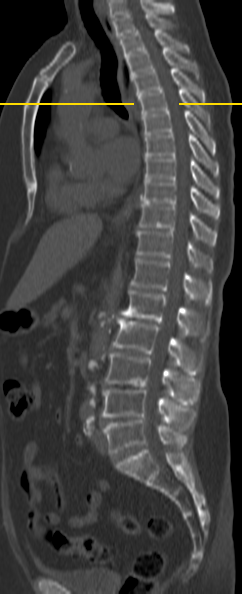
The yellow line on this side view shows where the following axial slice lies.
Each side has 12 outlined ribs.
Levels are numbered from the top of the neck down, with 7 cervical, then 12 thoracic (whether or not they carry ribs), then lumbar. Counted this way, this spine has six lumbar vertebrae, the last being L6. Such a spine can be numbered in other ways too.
The line crosses the T6 vertebral body.
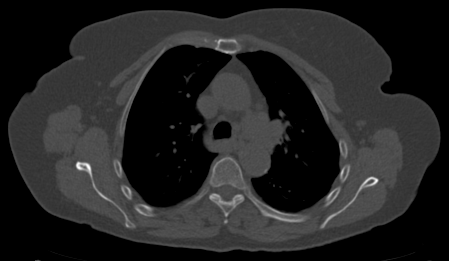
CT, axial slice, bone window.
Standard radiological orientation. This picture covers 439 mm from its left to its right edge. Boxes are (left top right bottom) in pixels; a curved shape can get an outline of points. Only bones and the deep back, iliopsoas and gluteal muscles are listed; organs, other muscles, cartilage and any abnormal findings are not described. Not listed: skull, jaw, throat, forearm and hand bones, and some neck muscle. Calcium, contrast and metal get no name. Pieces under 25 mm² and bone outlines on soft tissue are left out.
T6: (210 156 245 189) and (209 195 243 215). Left rib 3 at (313 92 328 121). The left rib 4 is at (339 141 346 158). Left rib 5 at (339 165 349 181). The left rib 6 is at (324 189 338 206). The left rib 7 is at outline 246,185 251,194 264,205 281,213 306,217 303,220 286,221 265,215 246,195 244,190. Right rib 3 at outline 162,50 163,52 155,59 138,85 129,105 121,135 119,134 119,125 127,102 145,70. Right rib 4: (113 159 121 177). Right rib 5: (121 185 131 198). The right rib 6 is at (135 204 154 215). Right rib 7: (192 186 208 202). Sternum: (215 39 240 53). Left scapula at outline 370,176 375,177 377,182 363,188 346,208 321,227 329,215 338,211 351,200 362,182. The right scapula is at outline 77,161 89,163 97,189 125,213 133,226 127,226 122,212 95,190 89,175 85,171 77,169. Left paraspinal muscles: (232 207 265 229). Right paraspinal muscles: (187 204 220 226).